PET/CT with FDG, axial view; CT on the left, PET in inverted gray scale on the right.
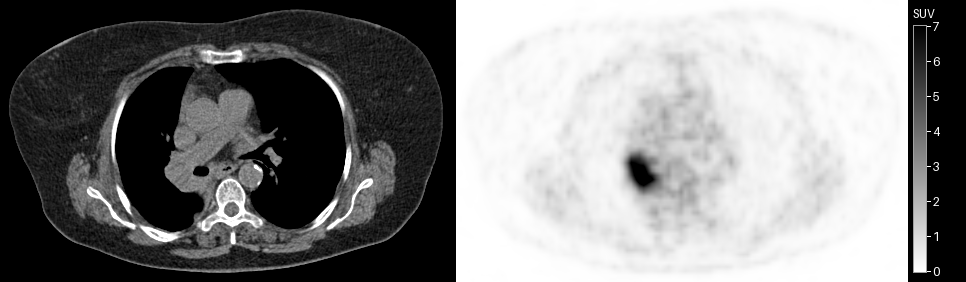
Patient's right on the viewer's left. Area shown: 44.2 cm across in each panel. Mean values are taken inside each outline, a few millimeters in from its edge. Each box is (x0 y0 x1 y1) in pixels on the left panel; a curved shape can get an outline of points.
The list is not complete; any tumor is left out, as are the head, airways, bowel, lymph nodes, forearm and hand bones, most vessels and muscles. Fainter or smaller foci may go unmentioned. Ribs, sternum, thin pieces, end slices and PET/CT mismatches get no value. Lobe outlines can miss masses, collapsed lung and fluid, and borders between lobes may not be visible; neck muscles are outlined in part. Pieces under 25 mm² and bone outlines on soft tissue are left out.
Thoracic level.
Structures:
Lower lobe of the left lung: (252 155 343 226); mean SUV 0.4
Lower lobe of the right lung: (163 206 194 230)
Upper lobe of the left lung: (217 60 343 160); mean SUV 0.4
Upper lobe of the right lung: (116 67 191 226); mean SUV 0.4
Aorta: (184 98 216 129) and (238 163 263 188); mean SUV 1.6
Pulmonary artery: outline 226,90 243,90 249,95 248,111 242,125 216,153 186,168 180,162 180,155 217,125 218,97 and (273 155 282 163); mean SUV 1.5
Left paraspinal muscles: (238 224 271 242); mean SUV 0.7
Right paraspinal muscles: (197 224 228 245); mean SUV 0.7
Left scapula: (328 179 372 228)
Right scapula: (87 187 135 227)
Sternum: (206 51 241 63)
Vertebrae (parts of two levels): (202 179 261 230) and (231 231 235 244); mean SUV 2.1
Right ribs: (112 100 125 160) and (118 187 131 214) and (141 226 179 240)
Left ribs: (317 72 343 111) and (343 146 349 180) and (310 200 336 228)
There is a focus of increased uptake in the chest, right of the midline, next to the upper lobe of the right lung and the pulmonary artery (peak above the display maximum of SUV 7), at (169 153 205 193).